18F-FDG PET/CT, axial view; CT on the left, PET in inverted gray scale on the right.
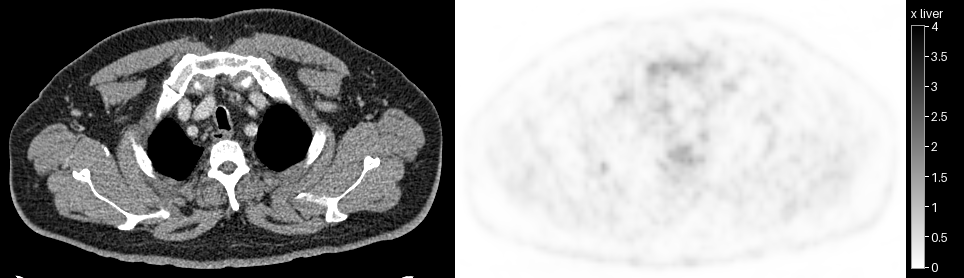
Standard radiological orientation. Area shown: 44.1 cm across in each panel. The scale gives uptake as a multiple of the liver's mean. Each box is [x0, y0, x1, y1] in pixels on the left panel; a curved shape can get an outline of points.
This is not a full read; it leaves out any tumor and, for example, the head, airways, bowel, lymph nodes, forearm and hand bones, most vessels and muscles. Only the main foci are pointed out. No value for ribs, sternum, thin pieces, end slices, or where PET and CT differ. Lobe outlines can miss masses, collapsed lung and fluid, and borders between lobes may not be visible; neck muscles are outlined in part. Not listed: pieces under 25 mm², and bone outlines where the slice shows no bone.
The slice passes through the thoracic inlet.
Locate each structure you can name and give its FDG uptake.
[{"structure": "upper lobe of the left lung", "location": "[256, 106, 309, 170]", "uptake": "about 0.1 x liver"}, {"structure": "upper lobe of the right lung", "location": "[150, 120, 201, 179]", "uptake": "about 0.1 x liver"}, {"structure": "left paraspinal muscles", "location": "[237, 175, 266, 207]", "uptake": "about 0.3 x liver"}, {"structure": "right paraspinal muscles", "location": "[191, 180, 226, 210]", "uptake": "about 0.3 x liver"}, {"structure": "left clavicle", "location": "[243, 78, 250, 84]"}, {"structure": "left scapula", "location": "outline 366,157 377,158 378,165 368,170 358,184 337,201 336,207 345,217 328,221 326,208 317,202 320,199 318,196 323,196 320,194 322,191 326,196 340,196 360,177", "uptake": "about 0.4 x liver"}, {"structure": "right scapula", "location": "outline 83,169 88,170 95,191 120,209 134,215 151,215 160,211 167,215 163,218 145,218 131,228 121,228 126,217 99,198 85,181 73,176 73,172"}, {"structure": "sternum", "location": "[193, 51, 247, 76]"}, {"structure": "vertebra", "location": "[208, 140, 249, 210]", "uptake": "about 0.9 x liver"}, {"structure": "right ribs", "location": "[156, 74, 186, 119] and [134, 146, 153, 176]"}, {"structure": "left ribs", "location": "[259, 64, 290, 103] and [307, 134, 323, 163]"}]